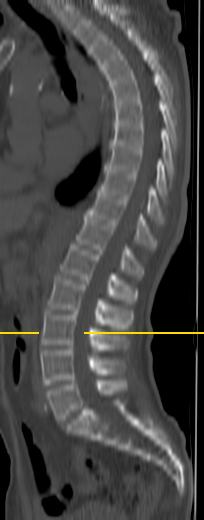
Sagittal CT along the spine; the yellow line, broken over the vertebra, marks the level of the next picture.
The line runs through the body of L3.
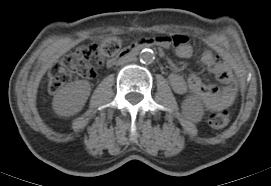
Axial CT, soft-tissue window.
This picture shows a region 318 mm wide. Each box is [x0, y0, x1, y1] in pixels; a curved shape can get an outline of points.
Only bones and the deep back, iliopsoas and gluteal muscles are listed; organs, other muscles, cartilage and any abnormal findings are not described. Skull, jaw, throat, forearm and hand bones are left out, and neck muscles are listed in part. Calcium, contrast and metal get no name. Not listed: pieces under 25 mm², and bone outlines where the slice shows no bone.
L3 at outline 127,66 138,66 148,71 151,77 150,97 163,108 145,110 138,107 132,126 132,117 127,106 99,108 116,97 118,75. The left paraspinal muscles are at [139, 115, 181, 153]. Right paraspinal muscles at [86, 113, 128, 153]. Left psoas muscle at [155, 76, 174, 105]. The right psoas muscle is at [90, 76, 113, 105].